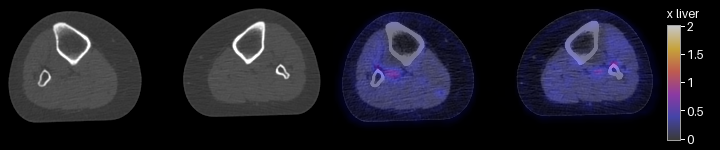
[18F]FDG PET/CT, transverse slice (bone window); CT on the left, PET fused with CT on the right.
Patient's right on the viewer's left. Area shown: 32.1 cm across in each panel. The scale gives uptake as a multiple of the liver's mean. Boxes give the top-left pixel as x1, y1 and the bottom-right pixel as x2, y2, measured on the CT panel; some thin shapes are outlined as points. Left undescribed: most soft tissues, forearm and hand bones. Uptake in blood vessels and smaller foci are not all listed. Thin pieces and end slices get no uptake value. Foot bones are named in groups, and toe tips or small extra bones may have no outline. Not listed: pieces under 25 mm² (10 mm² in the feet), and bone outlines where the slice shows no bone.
Lower legs.
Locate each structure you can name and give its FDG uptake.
The left fibula is at x1=275 y1=64 x2=289 y2=78. Right fibula: x1=38 y1=70 x2=50 y2=87. The left tibia is at x1=232 y1=21 x2=265 y2=64, mean uptake 0.1 times the liver's. Right tibia, x1=52 y1=22 x2=90 y2=65, mean uptake 0.1 times the liver's.